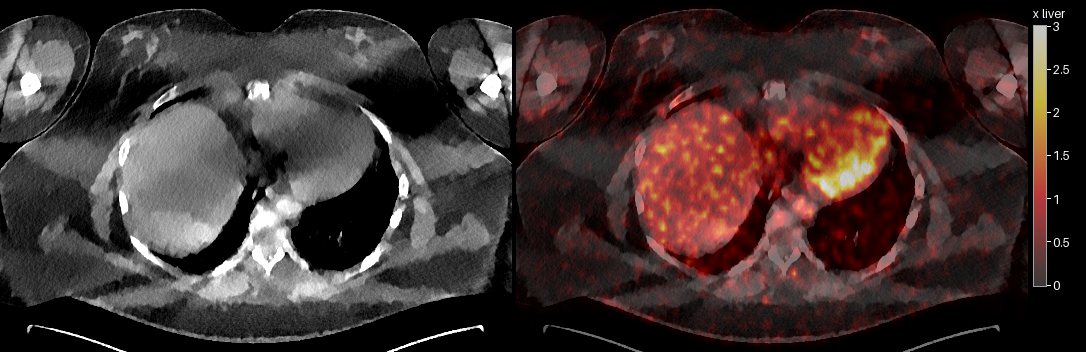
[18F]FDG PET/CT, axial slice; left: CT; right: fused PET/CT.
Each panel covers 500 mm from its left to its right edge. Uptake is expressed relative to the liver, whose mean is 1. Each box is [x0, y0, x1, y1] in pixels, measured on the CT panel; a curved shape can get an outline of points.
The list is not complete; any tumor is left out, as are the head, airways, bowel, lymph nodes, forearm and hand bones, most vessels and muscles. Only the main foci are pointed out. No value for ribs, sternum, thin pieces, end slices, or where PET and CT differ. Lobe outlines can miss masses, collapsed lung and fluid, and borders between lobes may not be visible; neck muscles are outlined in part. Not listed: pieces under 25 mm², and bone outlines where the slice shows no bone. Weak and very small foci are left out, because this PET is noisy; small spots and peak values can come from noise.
Level of the lung bases and upper abdomen.
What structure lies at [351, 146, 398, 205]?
Left upper lobe, mean uptake 0.2 times the liver's.
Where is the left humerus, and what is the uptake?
At [482, 72, 503, 96]; mean uptake 0.5 times the liver's.
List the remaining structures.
Left ribs: [361, 109, 391, 143] and [398, 175, 407, 197] and [391, 210, 400, 228] and [287, 243, 301, 263] and [345, 250, 379, 278]
Aorta: [275, 195, 298, 216]; mean uptake 1.1 times the liver's
Liver: [132, 105, 245, 250]; here 1.0 times the whole liver's mean
Left ventricle: [292, 122, 365, 186]; mean uptake 1.7 times the liver's
Right humerus: [20, 71, 39, 94]; mean uptake 0.3 times the liver's
Right ventricle: [252, 96, 340, 149]; mean uptake 0.8 times the liver's
Right ribs: [154, 87, 176, 109] and [120, 141, 128, 164] and [120, 192, 126, 214] and [132, 238, 160, 265] and outline 248,239 250,248 235,265 225,271 212,274 224,261 229,261 236,256
Left lower lobe: [292, 191, 393, 269]; mean uptake 0.3 times the liver's
Myocardium: outline 341,115 360,118 370,127 373,135 370,161 350,188 320,197 298,197 292,191 284,166 289,145 311,127; mean uptake 1.2 times the liver's
Left deep back muscles: [274, 262, 317, 294]; mean uptake 0.3 times the liver's
Right deep back muscles: [206, 262, 263, 295]; mean uptake 0.3 times the liver's
Right lower lobe: outline 253,181 257,185 248,226 229,257 195,274 184,272 163,259 183,260 208,249 226,231 245,197 244,192 247,193; mean uptake 0.4 times the liver's
Inferior vena cava: [249, 160, 261, 173]
Vertebrae (parts of two levels): [250, 212, 284, 257] and [275, 244, 283, 257] and [256, 258, 278, 274]